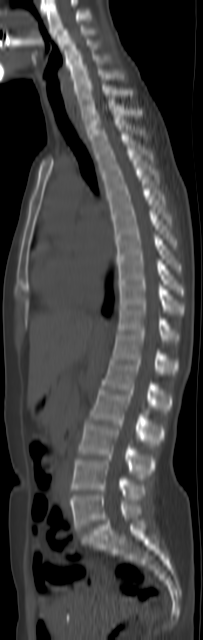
Sagittal CT following the curve of the spine, bone window.
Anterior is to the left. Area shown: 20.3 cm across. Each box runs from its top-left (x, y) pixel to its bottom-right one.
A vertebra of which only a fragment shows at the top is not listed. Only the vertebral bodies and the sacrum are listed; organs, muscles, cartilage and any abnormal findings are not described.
Vertebral bodies, top to bottom:
- C2: (46, 0) to (62, 34) (cut by the top edge)
- C3: (57, 34) to (69, 45)
- C4: (66, 48) to (75, 59)
- C5: (70, 60) to (82, 74)
- C6: (73, 70) to (88, 86)
- C7: (76, 85) to (92, 99)
- T1: (81, 105) to (94, 115)
- T2: (86, 120) to (99, 134)
- T3: (93, 135) to (108, 154)
- T4: (99, 155) to (116, 174)
- T5: (103, 175) to (123, 191)
- T6: (109, 195) to (130, 214)
- T7: (113, 215) to (137, 234)
- T8: (116, 235) to (140, 259)
- T9: (119, 260) to (143, 280)
- T10: (120, 285) to (145, 304)
- T11: (119, 310) to (145, 329)
- T12: (113, 335) to (142, 359)
- L1: (106, 364) to (136, 389)
- L2: (93, 393) to (129, 421)
- L3: (80, 425) to (118, 454)
- L4: (72, 460) to (108, 489)
- L5: (72, 495) to (103, 525)
- Sacrum and coccyx: (82, 520) to (179, 624)